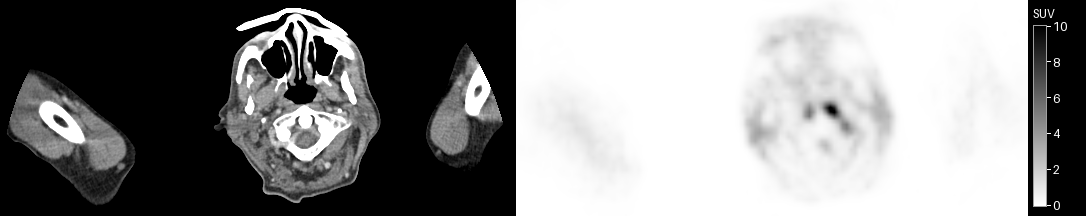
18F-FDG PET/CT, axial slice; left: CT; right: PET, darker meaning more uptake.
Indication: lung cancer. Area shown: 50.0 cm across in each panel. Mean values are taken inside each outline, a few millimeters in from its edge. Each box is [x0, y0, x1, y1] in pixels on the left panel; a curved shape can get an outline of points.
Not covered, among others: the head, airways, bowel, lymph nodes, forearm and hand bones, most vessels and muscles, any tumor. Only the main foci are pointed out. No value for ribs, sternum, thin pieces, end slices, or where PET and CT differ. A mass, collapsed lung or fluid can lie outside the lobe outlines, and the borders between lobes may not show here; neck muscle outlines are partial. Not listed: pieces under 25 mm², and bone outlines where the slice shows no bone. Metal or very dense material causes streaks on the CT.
Level of the upper cervical spine.
Outlined structures:
- Left humerus: [465, 70, 489, 115]; mean SUV 0.4
- Right humerus: [39, 101, 85, 143]; mean SUV 0.9
- Cervical vertebrae (parts of two levels): outline 303,106 350,121 347,128 338,131 308,160 298,159 288,146 307,150 320,140 320,126 315,122 315,116 310,112 298,114 293,123 285,126 288,132 285,140 278,139 274,126 280,116 and [298, 115, 311, 126]; mean SUV 2.1 outside the foci
There is a focus of increased uptake at the edge of the spine (peak above the display maximum of SUV 10), at [307, 101, 324, 118]. A focus of increased uptake lies at the edge of the spine, at [289, 106, 295, 117]; SUV up to 5.5 here. Uptake next to a vertebra can come from degenerative change or muscle, though infection, inflammation or a tumor can look alike.